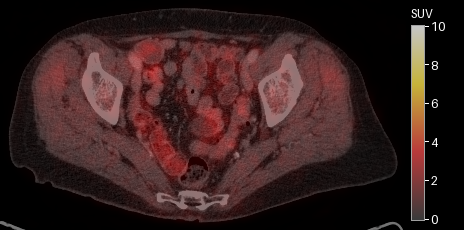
FDG PET/CT, axial slice; PET fused with CT.
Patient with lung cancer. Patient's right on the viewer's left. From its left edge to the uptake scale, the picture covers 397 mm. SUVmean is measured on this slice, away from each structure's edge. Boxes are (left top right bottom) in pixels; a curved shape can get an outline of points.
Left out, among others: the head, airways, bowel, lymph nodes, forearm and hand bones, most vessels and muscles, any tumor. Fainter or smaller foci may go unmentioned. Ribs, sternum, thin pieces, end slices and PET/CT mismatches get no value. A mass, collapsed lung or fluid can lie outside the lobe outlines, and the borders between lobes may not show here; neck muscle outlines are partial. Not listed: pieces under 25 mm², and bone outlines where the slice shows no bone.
The slice passes through the pelvis.
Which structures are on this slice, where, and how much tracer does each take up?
On this slice:
- Left external iliac or femoral artery: (246 50 258 65)
- Right external iliac artery: (128 53 141 71)
- Left external iliac vein: (242 64 252 91)
- Right external iliac vein: (131 70 141 92)
- Left gluteus maximus: outline 347,121 349,145 338,154 303,163 250,194 240,192 246,181 283,149; SUVmean 0.9
- Right gluteus maximus: outline 42,116 54,126 84,136 118,156 149,186 153,202 146,202 115,180 51,151 37,128 37,121; SUVmean 0.8
- Left gluteus medius: (282 50 347 140); SUVmean 1.3
- Right gluteus medius: outline 54,52 59,53 62,61 62,100 82,126 96,127 102,133 102,139 89,134 82,126 60,128 40,115 34,99 37,70 43,58; SUVmean 1.3
- Left gluteus minimus: outline 302,53 307,53 307,62 318,81 318,91 306,114 299,119 288,120 305,86; SUVmean 1.2
- Right gluteus minimus: (65 53 95 115); SUVmean 1.2
- Left iliopsoas: (253 35 295 79); SUVmean 1.1
- Right iliopsoas: (85 38 129 82); SUVmean 1.1
- Left ilium and acetabulum: (259 53 301 126); SUVmean 1.4
- Right ilium: (82 52 121 123); SUVmean 1.2
- Sacrum: (157 190 229 209); SUVmean 0.7